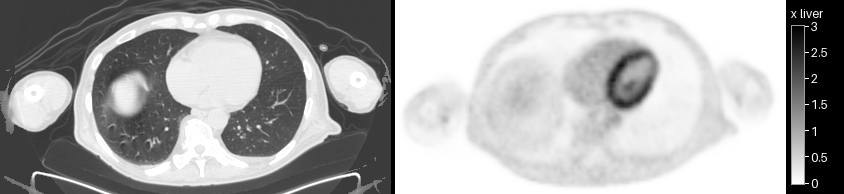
FDG PET/CT, transverse slice (lung window); left: CT; right: PET, darker meaning more uptake.
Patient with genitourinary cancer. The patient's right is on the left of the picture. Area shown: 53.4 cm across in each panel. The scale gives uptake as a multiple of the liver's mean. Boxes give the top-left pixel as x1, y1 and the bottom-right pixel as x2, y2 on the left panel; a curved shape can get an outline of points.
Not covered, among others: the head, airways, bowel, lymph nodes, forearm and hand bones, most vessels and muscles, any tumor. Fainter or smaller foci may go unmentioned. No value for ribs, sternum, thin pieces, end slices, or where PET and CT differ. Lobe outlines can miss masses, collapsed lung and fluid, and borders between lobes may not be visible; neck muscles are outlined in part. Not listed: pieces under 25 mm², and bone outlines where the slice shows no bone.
The slice passes through the chest.
| Structure | Location | Uptake |
|---|---|---|
| left lower lobe | x1=221 y1=72 x2=305 y2=157 | mean uptake 0.2 times the liver's |
| right lower lobe | x1=92 y1=77 x2=189 y2=165 | mean uptake 0.4 times the liver's |
| right middle lobe | x1=95 y1=29 x2=198 y2=89 | mean uptake 0.2 times the liver's |
| left upper lobe | outline 242,24 259,26 287,42 298,56 302,71 281,75 258,88 261,61 253,45 241,37 215,29 | mean uptake 0.1 times the liver's |
| myocardium | outline 239,43 245,43 258,51 262,72 254,95 245,103 230,105 227,102 242,97 255,80 257,72 255,55 247,49 239,49 210,84 206,79 223,55 | mean uptake 1.9 times the liver's |
| left atrium | x1=200 y1=87 x2=225 y2=105 | mean uptake 1.6 times the liver's |
| right atrium | x1=165 y1=59 x2=205 y2=103 | mean uptake 0.8 times the liver's |
| left ventricle | x1=211 y1=50 x2=256 y2=101 | mean uptake 1.4 times the liver's |
| right ventricle | x1=189 y1=38 x2=240 y2=79 | mean uptake 0.9 times the liver's |
| aorta | x1=208 y1=109 x2=226 y2=129 | mean uptake 0.9 times the liver's |
| left deep back muscles | x1=205 y1=161 x2=237 y2=176 | mean uptake 0.4 times the liver's |
| right deep back muscles | x1=168 y1=163 x2=198 y2=177 | mean uptake 0.5 times the liver's |
| left humerus | x1=350 y1=72 x2=366 y2=87 | mean uptake 0.3 times the liver's |
| right humerus | x1=24 y1=85 x2=42 y2=101 | mean uptake 0.4 times the liver's |
| sternum | x1=195 y1=23 x2=205 y2=27 | - |
| vertebrae (parts of two levels) | x1=176 y1=119 x2=220 y2=167 and x1=196 y1=160 x2=204 y2=175 | mean uptake 0.6 times the liver's |
| right ribs | x1=116 y1=31 x2=134 y2=42 and x1=92 y1=54 x2=101 y2=69 and x1=86 y1=93 x2=91 y2=112 and x1=97 y1=134 x2=118 y2=161 and x1=174 y1=155 x2=179 y2=162 and x1=146 y1=162 x2=169 y2=174 | - |
| left ribs | x1=266 y1=21 x2=286 y2=38 and x1=304 y1=61 x2=311 y2=79 and x1=304 y1=98 x2=312 y2=118 and outline 214,140 227,154 246,165 241,166 226,163 212,147 and x1=270 y1=141 x2=294 y2=163 | - |